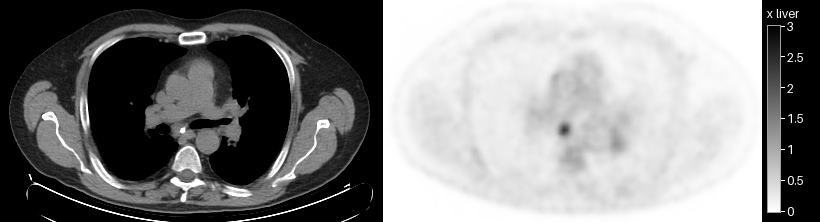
FDG PET/CT, axial slice; CT on the left, PET in inverted gray scale on the right.
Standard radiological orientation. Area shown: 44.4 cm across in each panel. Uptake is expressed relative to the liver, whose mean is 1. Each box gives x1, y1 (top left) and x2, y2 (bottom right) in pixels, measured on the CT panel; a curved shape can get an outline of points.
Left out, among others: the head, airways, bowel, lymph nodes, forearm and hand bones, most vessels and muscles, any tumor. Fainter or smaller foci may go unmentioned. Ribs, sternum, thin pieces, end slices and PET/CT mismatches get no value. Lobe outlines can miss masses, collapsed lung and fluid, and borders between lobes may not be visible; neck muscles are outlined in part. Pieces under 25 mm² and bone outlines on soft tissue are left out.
Thoracic level.
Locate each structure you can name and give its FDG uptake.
| Structure | Location | Uptake |
|---|---|---|
| left lower lobe | x1=211 y1=141 x2=281 y2=184 | mean uptake 0.3 times the liver's |
| right lower lobe | x1=99 y1=128 x2=176 y2=180 | mean uptake 0.3 times the liver's |
| left upper lobe | x1=208 y1=36 x2=289 y2=148 | mean uptake 0.2 times the liver's |
| right upper lobe | x1=88 y1=38 x2=185 y2=144 | mean uptake 0.2 times the liver's |
| aorta | x1=195 y1=128 x2=219 y2=153 and x1=166 y1=75 x2=190 y2=98 | mean uptake 0.7 times the liver's |
| pulmonary artery | x1=151 y1=65 x2=224 y2=122 and x1=226 y1=125 x2=237 y2=134 | mean uptake 0.7 times the liver's |
| left deep back muscles | x1=189 y1=187 x2=217 y2=200 | mean uptake 0.4 times the liver's |
| right deep back muscles | x1=150 y1=184 x2=179 y2=199 | mean uptake 0.4 times the liver's |
| left scapula | outline 320,120 326,120 328,126 321,127 317,131 315,136 316,144 295,166 294,177 279,180 273,185 277,178 290,172 296,163 312,148 317,123 | - |
| right scapula | outline 47,112 54,114 58,123 60,137 90,172 81,169 78,158 61,142 56,133 56,124 52,120 43,118 43,114 | - |
| sternum | x1=179 y1=32 x2=205 y2=44 | - |
| vertebrae (parts of two levels) | x1=173 y1=147 x2=200 y2=172 and x1=171 y1=178 x2=204 y2=190 and x1=181 y1=191 x2=185 y2=201 | mean uptake 0.9 times the liver's |
| right ribs | x1=92 y1=41 x2=112 y2=61 and x1=80 y1=97 x2=88 y2=131 and outline 92,159 96,159 103,170 121,187 112,185 106,181 97,171 | - |
| left ribs | outline 272,45 278,47 286,55 291,64 294,77 294,83 291,88 287,69 and x1=268 y1=147 x2=287 y2=177 and x1=223 y1=186 x2=250 y2=195 | - |
A focus of increased uptake lies in the chest, near the midline, at x1=176 y1=124 x2=186 y2=135; peak uptake 2.3 times the liver's mean.